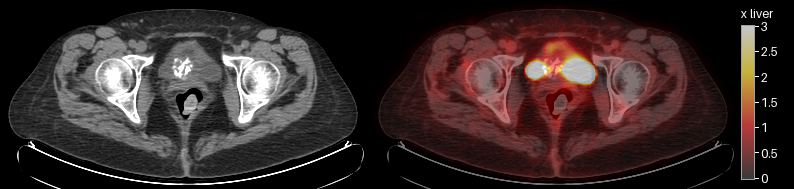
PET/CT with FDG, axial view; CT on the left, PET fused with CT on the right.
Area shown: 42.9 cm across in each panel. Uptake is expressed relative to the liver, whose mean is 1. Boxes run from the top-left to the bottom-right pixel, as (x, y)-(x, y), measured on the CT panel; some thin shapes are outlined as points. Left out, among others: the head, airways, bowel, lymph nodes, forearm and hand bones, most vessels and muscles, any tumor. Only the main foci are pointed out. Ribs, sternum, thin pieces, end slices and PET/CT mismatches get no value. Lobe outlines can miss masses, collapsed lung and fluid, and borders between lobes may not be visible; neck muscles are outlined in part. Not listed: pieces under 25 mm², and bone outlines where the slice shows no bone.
Pelvis.
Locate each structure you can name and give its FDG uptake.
| Structure | Location | Uptake |
|---|---|---|
| urinary bladder | (159, 41)-(220, 81) | peak above 3 times the liver's mean, the top of the scale |
| left external iliac or femoral artery | (241, 41)-(248, 48) | - |
| right external iliac or femoral artery | (129, 40)-(135, 47) | - |
| left external iliac or femoral vein | (233, 45)-(241, 53) | - |
| right external iliac or femoral vein | (135, 42)-(146, 52) | - |
| left gluteus maximus | outline (304, 96) (310, 98) (308, 110) (281, 128) (209, 155) (200, 153) (200, 145) (204, 140) (246, 129) | mean uptake 0.3 times the liver's |
| right gluteus maximus | outline (64, 98) (98, 107) (126, 128) (166, 141) (170, 147) (169, 152) (166, 155) (157, 155) (75, 123) (62, 109) | mean uptake 0.4 times the liver's |
| left gluteus medius | (297, 85)-(307, 97) | - |
| right gluteus medius | (57, 55)-(75, 95) | mean uptake 0.6 times the liver's |
| left gluteus minimus | (288, 72)-(294, 84) | - |
| right gluteus minimus | (73, 56)-(82, 85) | - |
| left iliopsoas | (250, 40)-(271, 58) | mean uptake 0.4 times the liver's |
| right iliopsoas | (102, 37)-(126, 54) | mean uptake 0.5 times the liver's |
| left acetabulum, superior pubic ramus and ischium | outline (223, 55) (251, 58) (251, 64) (241, 74) (242, 84) (249, 92) (263, 95) (268, 100) (253, 112) (247, 122) (238, 120) (241, 104) (236, 73) (225, 64) | mean uptake 0.5 times the liver's |
| right acetabulum, superior pubic ramus and ischium | outline (128, 55) (151, 57) (151, 62) (140, 72) (135, 95) (139, 122) (131, 120) (108, 99) (114, 93) (127, 88) (135, 79) (134, 71) (123, 60) | mean uptake 0.5 times the liver's |
| left femur | (243, 60)-(279, 98) | mean uptake 0.1 times the liver's |
| right femur | (95, 58)-(131, 95) | mean uptake 0.3 times the liver's |
On PET there is increased uptake at (155, 60)-(178, 79) and (190, 56)-(225, 84), in or next to the urinary bladder (brightest of these: peak above 3 times the liver's mean, the top of the scale).